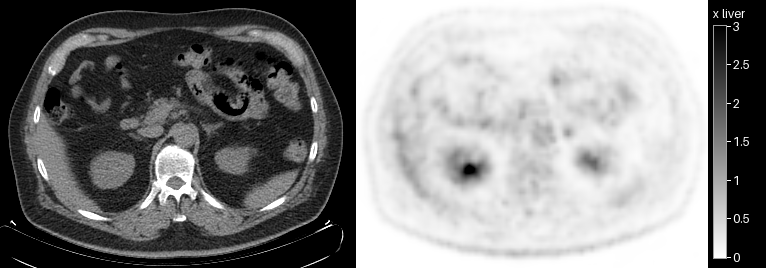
[18F]FDG PET/CT, transverse slice; CT on the left, PET in inverted gray scale on the right.
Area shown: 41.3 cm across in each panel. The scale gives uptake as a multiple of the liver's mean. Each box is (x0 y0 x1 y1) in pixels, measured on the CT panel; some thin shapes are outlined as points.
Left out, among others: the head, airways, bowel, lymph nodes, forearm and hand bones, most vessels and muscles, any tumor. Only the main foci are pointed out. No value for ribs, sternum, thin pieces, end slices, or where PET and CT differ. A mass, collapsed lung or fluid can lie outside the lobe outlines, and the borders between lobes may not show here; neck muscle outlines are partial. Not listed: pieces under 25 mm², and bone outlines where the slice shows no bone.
The slice passes through the abdomen.
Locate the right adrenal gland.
At (131 133 143 140).
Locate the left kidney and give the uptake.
At (214 147 253 173); mean uptake 1.3 times the liver's.
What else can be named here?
Portal and splenic vein: (160 105 171 116)
Right ribs: (34 107 39 122) and (38 159 47 178) and (141 183 158 208) and (79 210 105 220)
Inferior vena cava: (138 124 163 136)
Right kidney: (91 151 134 189); mean uptake 1.9 times the liver's
Left adrenal gland: (202 123 222 135)
Spleen: (243 170 298 208); mean uptake 0.5 times the liver's
Vertebrae (parts of two levels): (155 146 196 204) and (178 217 184 220); mean uptake 0.7 times the liver's
Left ribs: (311 98 316 111) and (310 143 316 159) and (201 191 223 208) and (262 197 284 210)
Left deep back muscles: (182 200 236 232); mean uptake 0.3 times the liver's
Right deep back muscles: (119 201 174 236); mean uptake 0.3 times the liver's
Pancreas: (144 97 176 123); mean uptake 0.5 times the liver's
Liver: outline 42,117 62,138 64,154 68,158 73,178 82,193 98,209 78,207 60,198 36,140 36,129; mean uptake on this slice 0.9 times the whole liver's mean
Aorta: (172 123 198 146); mean uptake 0.8 times the liver's
Increased uptake in or close to the right kidney lies at (105 163 123 177); peak above 3 times the liver's mean, the top of the scale.